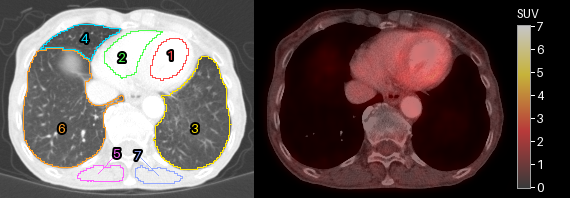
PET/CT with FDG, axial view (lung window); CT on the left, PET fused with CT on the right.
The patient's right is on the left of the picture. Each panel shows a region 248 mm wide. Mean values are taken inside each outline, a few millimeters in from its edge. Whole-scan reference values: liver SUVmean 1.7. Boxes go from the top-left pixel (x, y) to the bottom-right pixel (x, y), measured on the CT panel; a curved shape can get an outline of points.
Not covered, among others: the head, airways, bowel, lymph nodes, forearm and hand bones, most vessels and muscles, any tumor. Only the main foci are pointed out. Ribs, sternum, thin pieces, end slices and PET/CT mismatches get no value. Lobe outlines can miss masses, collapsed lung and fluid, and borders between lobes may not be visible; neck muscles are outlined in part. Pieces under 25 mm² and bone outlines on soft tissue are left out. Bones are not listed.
Chest.
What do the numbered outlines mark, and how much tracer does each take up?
1: left ventricle, SUVmean about 1.9, similar to the liver
2: right ventricle, SUVmean about 1.5, similar to the liver
3: left lower lobe, SUVmean about 0.5, well below the liver
4: right middle lobe, SUVmean about 0.4, well below the liver
5: right deep back muscles, SUVmean about 0.7
6: right lower lobe, SUVmean about 0.4, well below the liver
7: left deep back muscles, SUVmean about 0.7
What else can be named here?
Myocardium: outline (163, 31) (183, 33) (194, 47) (194, 61) (182, 83) (171, 89) (150, 89) (138, 80) (135, 73) (147, 45); SUVmean about 2.1, above the liver
Right atrium: (97, 62) to (120, 83)
Aorta: (143, 96) to (163, 117); SUVmean about 1.6, similar to the liver
Inferior vena cava: (87, 81) to (116, 103); SUVmean about 1.4, below the liver